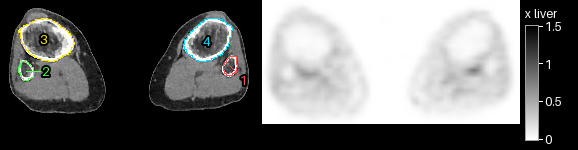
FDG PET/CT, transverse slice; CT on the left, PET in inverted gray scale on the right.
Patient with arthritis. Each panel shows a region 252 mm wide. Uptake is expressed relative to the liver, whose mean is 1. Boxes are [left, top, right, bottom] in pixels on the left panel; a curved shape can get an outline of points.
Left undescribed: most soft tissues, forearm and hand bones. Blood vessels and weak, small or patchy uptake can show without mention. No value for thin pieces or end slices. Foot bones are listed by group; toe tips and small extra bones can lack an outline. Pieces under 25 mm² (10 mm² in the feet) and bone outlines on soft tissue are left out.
At or near the knees.
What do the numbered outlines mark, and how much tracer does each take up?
1: left fibula
2: right fibula
3: right tibia, mean uptake 0.1 times the liver's
4: left tibia, mean uptake 0.1 times the liver's